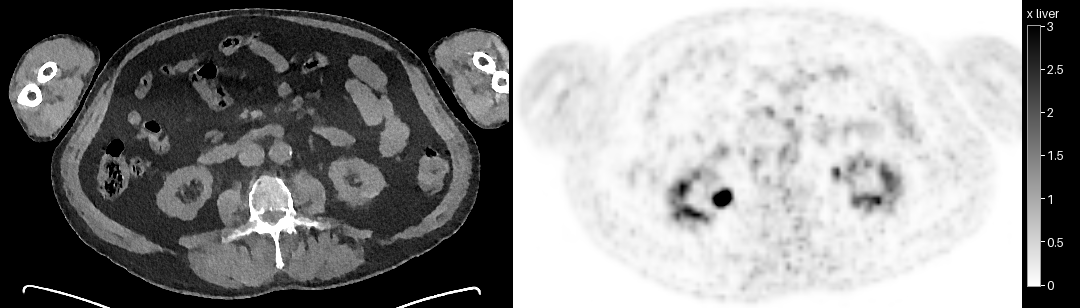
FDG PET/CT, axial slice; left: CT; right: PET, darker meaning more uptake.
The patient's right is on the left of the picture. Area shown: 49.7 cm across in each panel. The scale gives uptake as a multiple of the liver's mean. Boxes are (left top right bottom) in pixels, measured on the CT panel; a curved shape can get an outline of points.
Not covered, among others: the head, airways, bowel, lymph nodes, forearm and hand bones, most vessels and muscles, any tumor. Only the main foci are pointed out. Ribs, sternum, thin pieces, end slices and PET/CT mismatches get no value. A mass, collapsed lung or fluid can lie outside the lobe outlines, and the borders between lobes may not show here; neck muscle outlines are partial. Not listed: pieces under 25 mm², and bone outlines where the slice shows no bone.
Abdominal level.
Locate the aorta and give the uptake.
At (269 140 292 162); mean uptake 0.7 times the liver's.
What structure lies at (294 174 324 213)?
Left psoas, mean uptake 0.2 times the liver's.
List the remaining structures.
Left kidney: (329 159 383 204)
Right kidney: (156 166 212 219)
Left deep back muscles: (285 231 359 277); mean uptake 0.3 times the liver's
Vertebra: outline 260,177 279,178 290,192 291,205 300,217 327,224 327,227 318,228 295,222 294,231 290,227 281,228 277,234 280,267 275,259 274,237 268,231 252,231 223,242 223,238 244,226 251,217 249,194; mean uptake 0.5 times the liver's
Inferior vena cava: (239 143 265 165); mean uptake 0.6 times the liver's
Right psoas: (218 186 242 222); mean uptake 0.2 times the liver's
Right deep back muscles: (192 240 273 283); mean uptake 0.3 times the liver's
On PET there is increased uptake at (322 169 325 175), (352 197 367 204) and (369 172 377 180), in or next to the left kidney (brightest of these: peak above 3 times the liver's mean, the top of the scale). On PET there is increased uptake at (165 182 174 196), (168 207 188 217) and (199 189 218 206), in or next to the right kidney (brightest of these: peak above 3 times the liver's mean, the top of the scale).